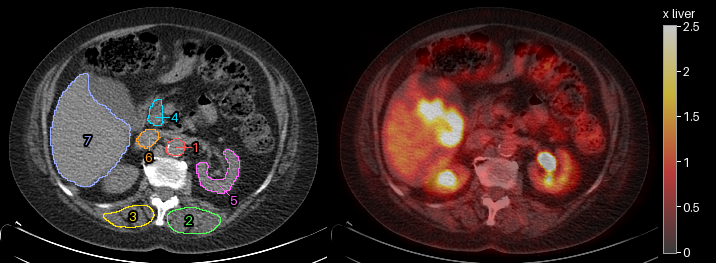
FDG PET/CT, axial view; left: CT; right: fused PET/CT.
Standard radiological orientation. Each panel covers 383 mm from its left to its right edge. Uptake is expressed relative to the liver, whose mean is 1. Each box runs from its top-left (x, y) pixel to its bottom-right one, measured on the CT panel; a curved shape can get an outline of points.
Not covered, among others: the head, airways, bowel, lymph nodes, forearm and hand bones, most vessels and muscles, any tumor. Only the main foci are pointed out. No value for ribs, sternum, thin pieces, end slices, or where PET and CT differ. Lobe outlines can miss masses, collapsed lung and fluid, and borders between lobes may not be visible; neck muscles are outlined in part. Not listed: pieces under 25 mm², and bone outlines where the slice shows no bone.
Abdominal level.
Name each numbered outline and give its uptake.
1: aorta, mean uptake 0.7 times the liver's
2: left deep back muscles, mean uptake 0.4 times the liver's
3: right deep back muscles, mean uptake 0.4 times the liver's
4: pancreas, mean uptake 0.4 times the liver's
5: left kidney, mean uptake 1.1 times the liver's
6: inferior vena cava, mean uptake 0.7 times the liver's
7: liver, mean uptake on this slice 1.0 times the whole liver's mean outside the focus
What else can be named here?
Gallbladder: (89, 77) to (129, 116); mean uptake 0.5 times the liver's
Right kidney: (104, 165) to (138, 193); mean uptake 2.0 times the liver's
Stomach: (166, 41) to (198, 81); mean uptake 0.4 times the liver's
Left psoas: (185, 183) to (189, 192)
Right psoas: (140, 179) to (146, 190)
Vertebrae (parts of two levels): (145, 159) to (186, 187) and (172, 196) to (178, 205) and (152, 198) to (174, 224)
Right ribs: (58, 182) to (71, 195) and (96, 203) to (109, 207)
Left rib: (257, 175) to (271, 192)
On PET there is increased uptake at (207, 153) to (224, 171) and (214, 175) to (220, 182), in or next to the left kidney (highest among them: peak above 2.5 times the liver's mean, the top of the scale). Increased uptake in or close to the right kidney lies at (107, 171) to (124, 186); peak above 2.5 times the liver's mean, the top of the scale.
Focal uptake at the edge of the liver, at (88, 100) to (131, 145): peak above 2.5 times the liver's mean, the top of the scale.